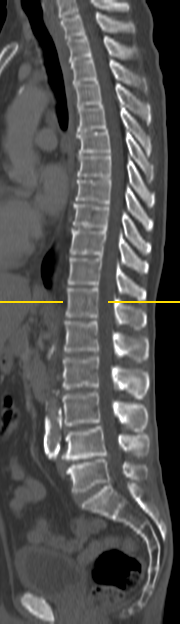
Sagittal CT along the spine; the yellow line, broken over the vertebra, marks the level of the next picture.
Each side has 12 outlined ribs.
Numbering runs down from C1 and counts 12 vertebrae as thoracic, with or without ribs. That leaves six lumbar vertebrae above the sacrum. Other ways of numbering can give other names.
The line crosses the L1 vertebral body.
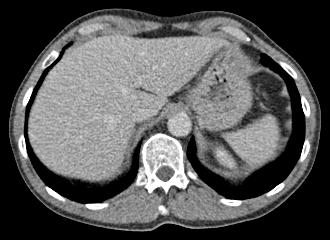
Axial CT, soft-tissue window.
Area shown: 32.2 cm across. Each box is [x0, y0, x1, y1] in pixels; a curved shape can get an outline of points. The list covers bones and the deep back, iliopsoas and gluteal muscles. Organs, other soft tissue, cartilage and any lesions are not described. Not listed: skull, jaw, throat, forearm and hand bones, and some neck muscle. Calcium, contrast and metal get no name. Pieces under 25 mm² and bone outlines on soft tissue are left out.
| Structure | Location |
|---|---|
| L1 | [142, 134, 187, 191] |
| left rib 8 | [280, 63, 296, 77] |
| left rib 9 | [301, 97, 309, 114] |
| left rib 10 | [301, 140, 308, 159] |
| left rib 11 | [267, 183, 283, 194] |
| left rib 12 | [221, 200, 240, 205] |
| right rib 8 | [43, 50, 57, 66] |
| right rib 9 | [24, 87, 31, 105] |
| right rib 10 | [19, 135, 26, 156] |
| right rib 11 | [46, 187, 63, 199] |
| right rib 12 | [86, 204, 106, 208] |
| left paraspinal muscles | [170, 187, 231, 217] |
| right paraspinal muscles | [107, 191, 160, 219] |